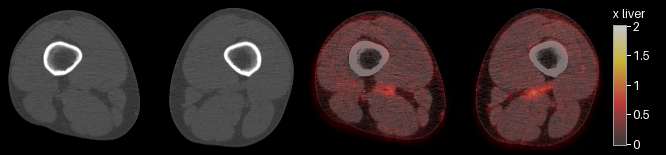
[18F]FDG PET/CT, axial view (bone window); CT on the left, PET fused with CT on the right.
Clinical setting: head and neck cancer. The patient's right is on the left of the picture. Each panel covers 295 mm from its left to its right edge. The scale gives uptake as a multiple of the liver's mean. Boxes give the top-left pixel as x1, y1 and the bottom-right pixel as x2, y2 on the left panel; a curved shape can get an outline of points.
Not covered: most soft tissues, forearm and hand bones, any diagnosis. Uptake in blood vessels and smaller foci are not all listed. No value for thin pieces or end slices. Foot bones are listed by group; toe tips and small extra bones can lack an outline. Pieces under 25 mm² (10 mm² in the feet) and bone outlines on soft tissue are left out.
The slice passes through the thighs.
Anatomy and uptake:
- Left femur: x1=223 y1=40 x2=261 y2=76; mean uptake 0.1 times the liver's
- Right femur: x1=43 y1=41 x2=82 y2=76; mean uptake 0.1 times the liver's